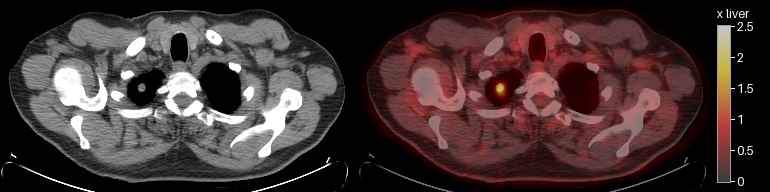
[18F]FDG PET/CT, axial view; CT on the left, PET fused with CT on the right.
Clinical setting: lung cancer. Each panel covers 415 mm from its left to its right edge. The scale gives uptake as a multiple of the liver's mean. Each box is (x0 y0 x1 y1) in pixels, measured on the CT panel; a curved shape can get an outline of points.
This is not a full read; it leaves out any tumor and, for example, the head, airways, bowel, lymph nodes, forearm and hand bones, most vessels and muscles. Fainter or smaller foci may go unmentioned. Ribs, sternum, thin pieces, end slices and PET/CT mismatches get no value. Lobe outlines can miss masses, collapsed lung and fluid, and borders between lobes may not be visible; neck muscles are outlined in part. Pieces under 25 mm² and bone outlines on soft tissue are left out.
Lower neck and top of the chest.
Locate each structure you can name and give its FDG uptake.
Left upper lobe (201 63 240 112): mean uptake 0.3 times the liver's. Right upper lobe: (128 71 162 105). The left thyroid lobe is at (176 24 197 49). Right thyroid lobe at (160 25 176 52). Left deep back muscles, (186 116 210 139), mean uptake 0.4 times the liver's. The right deep back muscles are at (150 109 176 139), mean uptake 0.5 times the liver's. The left clavicle is at (207 31 221 43). Right clavicle at (127 38 144 55). Right humerus (54 66 82 96): mean uptake 0.2 times the liver's. Left scapula outline 287,88 300,94 301,104 285,114 284,128 272,141 269,153 259,155 271,136 269,129 255,132 233,143 244,132 265,123 262,109 274,107: mean uptake 0.3 times the liver's. Right scapula, outline 100,80 107,96 101,108 87,111 83,115 80,129 88,146 82,147 80,137 71,124 71,119 79,109 65,104 59,96 71,97 83,89 89,97 93,97 99,91, mean uptake 0.4 times the liver's. Vertebrae (parts of three levels): (169 72 193 83) and (165 83 195 115) and (191 104 210 124) and (154 110 159 116). Right ribs at (121 71 133 79) and (157 86 167 92) and (112 91 123 100) and (121 109 148 117). Left ribs: (229 63 239 72) and (196 82 200 90) and (243 87 252 100) and (210 112 244 123).
There is a focus of increased uptake in the right lung field, in or next to the right upper lobe (peak uptake 2.3 times the liver's mean), at (138 84 146 94).